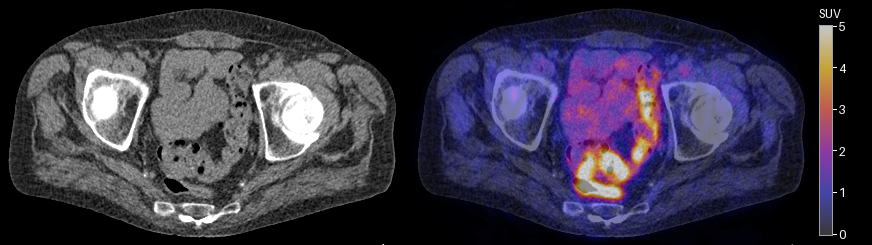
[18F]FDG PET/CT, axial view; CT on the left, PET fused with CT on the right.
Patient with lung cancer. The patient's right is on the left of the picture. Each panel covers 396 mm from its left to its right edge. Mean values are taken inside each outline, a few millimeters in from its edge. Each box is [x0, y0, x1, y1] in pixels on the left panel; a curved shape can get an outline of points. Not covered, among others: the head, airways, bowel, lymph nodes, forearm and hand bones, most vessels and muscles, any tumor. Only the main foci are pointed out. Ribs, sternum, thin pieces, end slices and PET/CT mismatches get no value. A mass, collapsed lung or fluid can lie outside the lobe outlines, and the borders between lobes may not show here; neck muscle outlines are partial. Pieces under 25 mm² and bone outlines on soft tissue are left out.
Pelvic level.
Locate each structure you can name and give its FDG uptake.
[{"structure": "left external iliac or femoral artery", "location": "[271, 59, 283, 70]"}, {"structure": "right external iliac or femoral artery", "location": "[124, 53, 135, 62]"}, {"structure": "left external iliac or femoral vein", "location": "[259, 66, 272, 79]"}, {"structure": "right external iliac or femoral vein", "location": "[133, 60, 146, 75]"}, {"structure": "left gluteus maximus", "location": "[247, 163, 366, 216]", "uptake": "SUVmean 0.5"}, {"structure": "right gluteus maximus", "location": "[37, 156, 150, 216]", "uptake": "SUVmean 0.4"}, {"structure": "left gluteus medius", "location": "[330, 113, 364, 161]", "uptake": "SUVmean 0.3"}, {"structure": "right gluteus medius", "location": "[34, 68, 75, 153]", "uptake": "SUVmean 0.7"}, {"structure": "left gluteus minimus", "location": "outline 347,103 349,115 346,122 337,135 321,147 321,143"}, {"structure": "right gluteus minimus", "location": "outline 60,63 66,68 67,93 96,141 79,132 54,93 53,76", "uptake": "SUVmean 0.5"}, {"structure": "left iliopsoas", "location": "[277, 60, 326, 81]", "uptake": "SUVmean 0.9"}, {"structure": "right iliopsoas", "location": "[74, 46, 130, 73]", "uptake": "SUVmean 0.8"}, {"structure": "left ilium and acetabulum", "location": "[253, 80, 318, 161]", "uptake": "SUVmean 0.5"}, {"structure": "right ilium and acetabulum", "location": "[82, 68, 147, 150]", "uptake": "SUVmean 0.7"}, {"structure": "sacrum", "location": "[154, 202, 240, 226]", "uptake": "SUVmean 0.7"}, {"structure": "left femur", "location": "[279, 91, 324, 135]", "uptake": "SUVmean 0.3"}]
There is also increased uptake at [167, 154, 211, 197], [190, 150, 219, 180], [229, 89, 247, 136] and [224, 140, 237, 161] (highest among them: peak above SUV 5, the top of the scale).